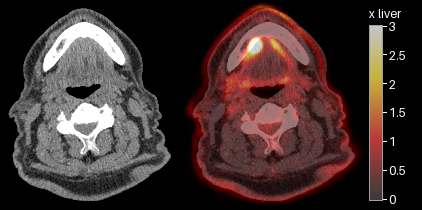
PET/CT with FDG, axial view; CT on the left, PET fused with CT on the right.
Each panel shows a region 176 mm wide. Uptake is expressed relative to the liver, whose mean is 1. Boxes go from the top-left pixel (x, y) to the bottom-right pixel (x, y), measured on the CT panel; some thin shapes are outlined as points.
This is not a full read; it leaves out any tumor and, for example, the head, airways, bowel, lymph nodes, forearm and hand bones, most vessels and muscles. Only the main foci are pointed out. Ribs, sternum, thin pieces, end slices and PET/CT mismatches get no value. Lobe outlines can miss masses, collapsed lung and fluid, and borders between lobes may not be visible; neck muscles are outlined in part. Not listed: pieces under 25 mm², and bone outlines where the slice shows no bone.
Level of the middle cervical spine.
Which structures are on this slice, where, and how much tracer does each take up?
Cervical vertebra: (59, 103) to (113, 153); mean uptake 0.5 times the liver's
A focus of increased uptake lies at the level of the middle of the neck, over 4 cm in front of the spine, at (59, 37) to (79, 59); peak above 3 times the liver's mean, the top of the scale. There is a focus of increased uptake at the level of the middle of the neck, over 4 cm in front of the spine, near the midline (peak uptake 2.4 times the liver's mean), at (85, 37) to (100, 55). Focal uptake at the level of the middle of the neck, over 4 cm in front of the spine, near the midline, at (68, 6) to (106, 21): peak uptake 1.8 times the liver's mean. Focal uptake at the level of the middle of the neck, right of the midline, in front of the spine, at (57, 82) to (64, 86): peak uptake 1.5 times the liver's mean.